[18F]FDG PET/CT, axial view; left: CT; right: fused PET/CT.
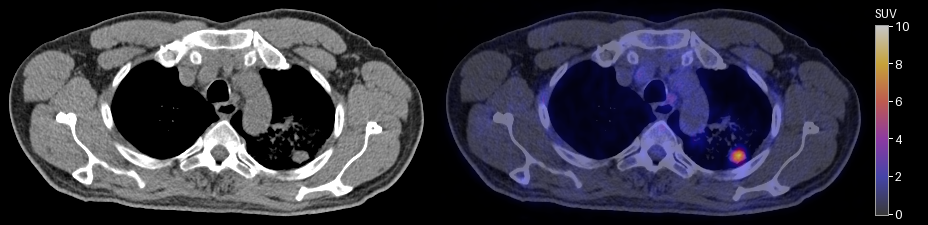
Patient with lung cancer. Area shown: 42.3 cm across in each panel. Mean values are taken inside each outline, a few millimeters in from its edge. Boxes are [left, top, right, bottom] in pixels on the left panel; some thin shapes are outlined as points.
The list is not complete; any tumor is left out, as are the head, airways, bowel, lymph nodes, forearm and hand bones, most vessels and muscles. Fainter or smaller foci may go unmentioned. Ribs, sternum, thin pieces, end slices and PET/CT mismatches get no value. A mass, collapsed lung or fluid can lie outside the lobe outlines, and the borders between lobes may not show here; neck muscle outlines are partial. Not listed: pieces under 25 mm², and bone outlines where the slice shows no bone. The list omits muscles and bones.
Chest.
Outlined structures:
- Left upper lobe: [263, 67, 332, 131] and [232, 112, 246, 135] and [247, 138, 255, 149]; SUVmean 0.5
- Right upper lobe: [113, 63, 217, 159]; SUVmean 0.6
- Aorta: [241, 77, 271, 132]; SUVmean 1.4
Focal uptake in the chest, left of the midline, next to a left rib, at [293, 147, 308, 165]: peak SUV 8.3 in this picture.